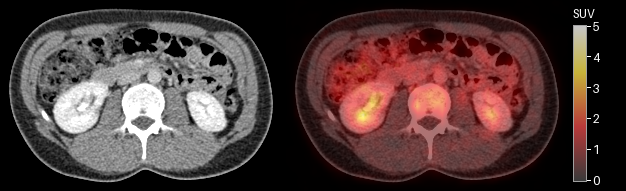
[18F]FDG PET/CT, transverse slice; left: CT; right: fused PET/CT.
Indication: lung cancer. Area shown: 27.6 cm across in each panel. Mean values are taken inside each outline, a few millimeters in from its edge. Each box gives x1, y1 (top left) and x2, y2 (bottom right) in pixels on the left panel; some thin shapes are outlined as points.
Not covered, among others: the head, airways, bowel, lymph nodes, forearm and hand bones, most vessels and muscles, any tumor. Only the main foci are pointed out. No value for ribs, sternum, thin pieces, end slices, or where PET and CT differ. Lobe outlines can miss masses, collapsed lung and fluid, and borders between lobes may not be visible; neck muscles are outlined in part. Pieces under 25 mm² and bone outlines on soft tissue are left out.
Abdomen.
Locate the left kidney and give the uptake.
At x1=187 y1=92 x2=225 y2=131; SUVmean about 1.8.
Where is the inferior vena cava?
At x1=118 y1=72 x2=139 y2=83.
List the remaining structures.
Vertebra: x1=121 y1=84 x2=168 y2=158; SUVmean about 2.1
Right kidney: x1=53 y1=81 x2=108 y2=132; SUVmean about 2.1
Right psoas: x1=101 y1=92 x2=120 y2=125; SUVmean about 0.7
Left deep back muscles: x1=149 y1=133 x2=212 y2=168; SUVmean about 0.6
Right deep back muscles: x1=72 y1=136 x2=140 y2=169; SUVmean about 0.6
Left psoas: x1=164 y1=89 x2=188 y2=123; SUVmean about 1.1
Aorta: x1=147 y1=69 x2=160 y2=83